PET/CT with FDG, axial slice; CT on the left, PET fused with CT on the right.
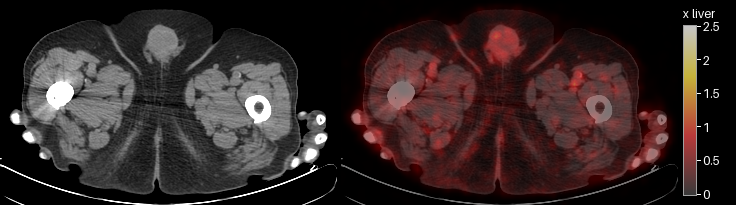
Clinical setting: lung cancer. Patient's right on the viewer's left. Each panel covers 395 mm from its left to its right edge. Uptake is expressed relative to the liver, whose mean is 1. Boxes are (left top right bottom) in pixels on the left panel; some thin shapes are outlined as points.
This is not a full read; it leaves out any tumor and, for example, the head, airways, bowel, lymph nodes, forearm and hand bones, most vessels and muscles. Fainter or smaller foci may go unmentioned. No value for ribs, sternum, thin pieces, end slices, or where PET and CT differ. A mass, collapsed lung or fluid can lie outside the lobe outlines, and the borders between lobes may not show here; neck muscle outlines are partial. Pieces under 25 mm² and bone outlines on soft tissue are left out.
Level of the upper thighs, below the pelvic bones.
The left gluteus maximus is at (230 136 268 170), about 0.3 x liver. The right gluteus maximus is at (61 123 84 158), about 0.3 x liver. The left femur is at (245 95 270 123), about 0.2 x liver. The right femur is at (46 81 73 109), about 0.2 x liver.